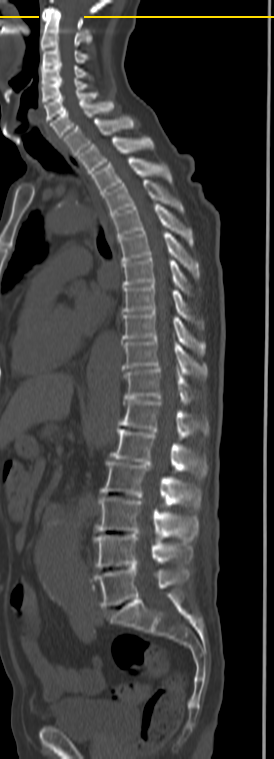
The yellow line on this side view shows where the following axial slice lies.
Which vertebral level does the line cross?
The line crosses the front arch of C1, the atlas.
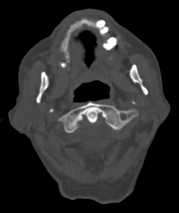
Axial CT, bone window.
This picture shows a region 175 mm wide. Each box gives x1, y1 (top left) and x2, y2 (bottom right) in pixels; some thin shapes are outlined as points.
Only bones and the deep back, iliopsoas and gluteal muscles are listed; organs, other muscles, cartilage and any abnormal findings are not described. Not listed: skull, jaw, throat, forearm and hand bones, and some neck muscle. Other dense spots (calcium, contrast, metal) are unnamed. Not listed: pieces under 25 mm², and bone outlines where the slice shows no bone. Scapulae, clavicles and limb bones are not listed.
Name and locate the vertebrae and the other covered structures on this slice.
| Structure | Location |
|---|---|
| C1 vertebra | x1=58 y1=103 x2=137 y2=131 |
| part of C2 | x1=86 y1=109 x2=97 y2=122 |